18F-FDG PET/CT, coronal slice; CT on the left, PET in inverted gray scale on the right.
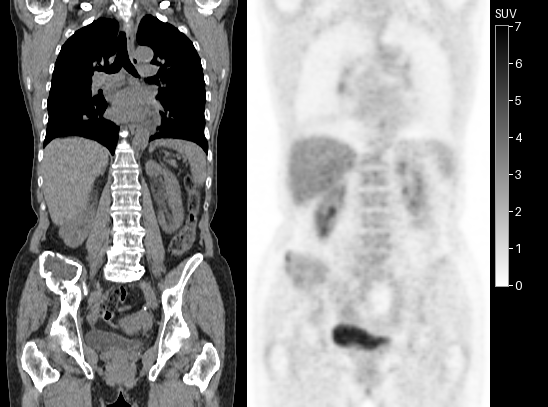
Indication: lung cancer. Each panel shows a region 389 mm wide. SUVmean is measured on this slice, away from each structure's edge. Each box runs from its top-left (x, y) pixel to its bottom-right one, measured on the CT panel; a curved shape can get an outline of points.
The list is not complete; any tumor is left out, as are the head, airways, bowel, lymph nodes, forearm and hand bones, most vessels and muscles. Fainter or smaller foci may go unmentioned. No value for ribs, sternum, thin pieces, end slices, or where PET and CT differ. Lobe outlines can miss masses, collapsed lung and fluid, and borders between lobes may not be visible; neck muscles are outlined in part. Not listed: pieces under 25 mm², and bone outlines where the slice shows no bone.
The plane lies in the middle of the trunk.
Outlined structures:
- Right adrenal: (97, 163) to (106, 175)
- Bladder: (85, 330) to (140, 350); SUV up to 6.3 here
- Left kidney: (145, 159) to (183, 232); mean SUV 2.2
- Right kidney: (59, 210) to (91, 247); mean SUV 2.5
- Liver: (42, 139) to (108, 224); mean SUV 2.6
- Lower lobe of the left lung: (150, 77) to (206, 153); mean SUV 0.5
- Lower lobe of the right lung: (43, 90) to (117, 153); mean SUV 0.6
- Middle lobe of the right lung: (50, 84) to (94, 100)
- Upper lobe of the left lung: (137, 15) to (202, 100); mean SUV 0.5
- Upper lobe of the right lung: (50, 19) to (117, 89); mean SUV 0.5
- Pancreas: (170, 161) to (174, 164)
- Spleen: outline (165, 139) (185, 141) (186, 143) (196, 144) (201, 148) (205, 159) (205, 177) (201, 185) (195, 183) (190, 172) (188, 159) (183, 153) (163, 145) (155, 145) (150, 151) (151, 144); mean SUV 1.7
- Left atrium: (111, 88) to (145, 119); mean SUV 1.7
- Aorta: (132, 129) to (149, 149) and (136, 47) to (152, 61); mean SUV 1.7
- Left iliac vein: (140, 281) to (157, 307); mean SUV 1.6
- Pulmonary artery: (94, 75) to (122, 87) and (139, 66) to (155, 76); mean SUV 1.5
- Left gluteus medius: (188, 263) to (221, 340); mean SUV 0.8
- Right gluteus medius: (17, 261) to (46, 344); mean SUV 0.8
- Left gluteus minimus: outline (184, 293) (187, 310) (199, 334) (197, 338) (193, 337) (184, 318) (181, 305); mean SUV 1.0
- Right gluteus minimus: (42, 293) to (58, 337); mean SUV 0.9
- Left psoas muscle: (141, 180) to (162, 271); mean SUV 0.9
- Left iliopsoas muscle: (164, 261) to (185, 284); mean SUV 0.9
- Right psoas muscle: (86, 182) to (110, 267); mean SUV 0.8
- Left iliac bone, acetabulum and ischium: outline (195, 253) (200, 253) (201, 260) (186, 279) (180, 300) (180, 312) (188, 335) (181, 339) (178, 350) (166, 358) (154, 380) (149, 380) (149, 368) (158, 359) (159, 339) (165, 322) (162, 303) (163, 291) (173, 287) (178, 282) (184, 266); mean SUV 1.2
- Right iliac bone, acetabulum and ischium: (39, 251) to (92, 378); mean SUV 1.6
- Sacrum: (104, 266) to (141, 282); mean SUV 1.9
- Left clavicle: (160, 2) to (168, 8)
- Right clavicle: (81, 2) to (90, 10)
- Left femur: (183, 343) to (218, 391) and (176, 338) to (185, 348); mean SUV 0.7
- Right femur: (21, 341) to (58, 391) and (52, 334) to (62, 344); mean SUV 0.7
- Left humerus: (195, 0) to (221, 8); mean SUV 0.5
- Right humerus: (25, 0) to (53, 14); mean SUV 0.5
- Left scapula: (198, 8) to (211, 14)
- Right scapula: (35, 9) to (52, 23) and (27, 79) to (29, 87) and (63, 0) to (67, 1); mean SUV 1.2
- Vertebrae (parts of 10 levels): (113, 0) to (132, 5) and (117, 4) to (130, 14) and (125, 17) to (127, 22) and (118, 141) to (128, 147) and (112, 150) to (136, 166) and (111, 171) to (139, 188) and (111, 191) to (140, 209) and (111, 212) to (142, 230) and (111, 231) to (143, 250) and (106, 249) to (142, 269); mean SUV 2.1
- Right ribs: (83, 17) to (92, 25) and (65, 30) to (73, 37) and (56, 45) to (59, 53) and (49, 64) to (53, 72) and (46, 83) to (50, 91) and (42, 99) to (46, 108) and (43, 114) to (47, 125) and (40, 129) to (44, 142) and (39, 150) to (42, 160) and (38, 176) to (41, 185) and (41, 203) to (44, 207)
- Left ribs: (156, 13) to (166, 22) and (179, 26) to (185, 33) and (193, 41) to (199, 50) and (200, 58) to (204, 68) and (205, 75) to (208, 83) and (205, 92) to (209, 100) and (205, 109) to (208, 119) and (205, 128) to (208, 138) and (208, 150) to (211, 160) and (206, 176) to (210, 187) and (203, 203) to (207, 209)
Increased uptake in or close to the right kidney lies at (74, 227) to (78, 233) and (78, 208) to (87, 218); brightest of these: SUV up to 5.0 here.